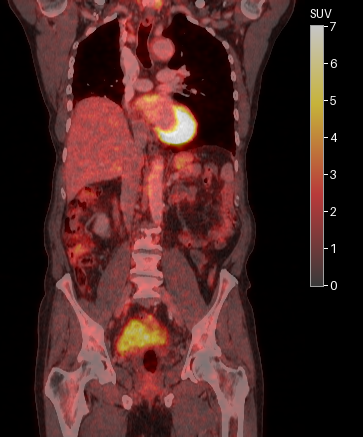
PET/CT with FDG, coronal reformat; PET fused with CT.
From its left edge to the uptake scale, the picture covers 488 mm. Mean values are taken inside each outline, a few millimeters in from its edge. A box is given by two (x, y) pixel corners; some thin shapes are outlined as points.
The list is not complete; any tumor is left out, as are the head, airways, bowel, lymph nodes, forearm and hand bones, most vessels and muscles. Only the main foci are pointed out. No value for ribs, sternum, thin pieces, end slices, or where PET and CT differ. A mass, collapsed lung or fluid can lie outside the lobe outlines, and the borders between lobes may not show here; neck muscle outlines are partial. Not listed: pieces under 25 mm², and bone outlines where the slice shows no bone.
The plane lies in the middle of the trunk.
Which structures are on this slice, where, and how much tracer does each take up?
| Structure | Location | Uptake |
|---|---|---|
| bladder | (117, 336)-(139, 352) and (156, 336)-(159, 340) | SUV up to 5.7 here |
| right kidney | (93, 212)-(110, 237) | - |
| liver | (65, 98)-(132, 200) and (141, 158)-(143, 164) | mean SUV 2.0 |
| lower lobe of the left lung | (170, 114)-(234, 155) | mean SUV 0.4, well below the liver |
| lower lobe of the right lung | outline (84, 94) (88, 94) (89, 96) (90, 94) (113, 94) (117, 98) (120, 98) (120, 106) (111, 98) (100, 97) (99, 95) (80, 98) (73, 106) (73, 99) (83, 96) | - |
| middle lobe of the right lung | (72, 83)-(79, 97) and (114, 92)-(122, 97) | - |
| upper lobe of the left lung | (163, 15)-(232, 121) | mean SUV 0.4, well below the liver |
| upper lobe of the right lung | (73, 19)-(123, 97) | mean SUV 0.4, well below the liver |
| pancreas | (180, 165)-(200, 177) | mean SUV 2.0, similar to the liver |
| spleen | (220, 163)-(232, 183) | - |
| stomach with its contents | (172, 152)-(192, 168) | mean SUV 3.0, above the liver |
| heart muscle | (166, 109)-(196, 143) | above the display maximum of SUV 7 |
| left atrium | (136, 94)-(177, 134) | mean SUV 2.6, above the liver |
| right atrium | (127, 107)-(147, 136) | mean SUV 1.4, below the liver |
| left ventricle | (168, 116)-(182, 134) | - |
| aorta | (148, 158)-(163, 222) and (152, 39)-(172, 57) | mean SUV 2.0, similar to the liver |
| left iliac vein | outline (156, 287) (163, 287) (172, 298) (181, 315) (181, 325) (176, 322) (170, 309) (155, 290) | mean SUV 1.6, below the liver |
| right iliac vein | (115, 283)-(130, 314) | mean SUV 1.3, below the liver |
| IVC | (120, 126)-(148, 228) | mean SUV 1.6, below the liver |
| portal or splenic vein | (172, 173)-(179, 179) | - |
| pulmonary artery | (157, 69)-(175, 82) and (133, 79)-(151, 91) | mean SUV 1.7, similar to the liver |
| left gluteus medius | (227, 289)-(248, 359) | mean SUV 0.8 |
| right gluteus medius | (47, 293)-(67, 368) | mean SUV 0.8 |
| left gluteus minimus | (215, 308)-(235, 363) | mean SUV 0.9 |
| right gluteus minimus | (57, 308)-(81, 367) | mean SUV 1.0 |
| left iliopsoas muscle | (164, 248)-(217, 323) | mean SUV 1.0 |
| right iliopsoas muscle | (79, 242)-(129, 323) | mean SUV 0.9 |
| left iliac bone and acetabulum | outline (221, 268) (225, 268) (237, 282) (226, 293) (214, 323) (214, 342) (220, 353) (219, 355) (202, 355) (193, 363) (191, 361) (189, 368) (192, 371) (193, 369) (196, 375) (193, 377) (195, 380) (190, 378) (182, 380) (182, 368) (185, 365) (192, 340) (191, 330) (194, 324) (198, 323) (215, 303) | mean SUV 1.4 |
| left ischiopubic ramus | (164, 394)-(172, 406) | - |
| right iliac bone and acetabulum | outline (65, 274) (69, 274) (71, 290) (77, 303) (102, 328) (104, 348) (115, 375) (114, 383) (100, 382) (98, 377) (101, 376) (101, 366) (93, 359) (84, 361) (78, 357) (83, 344) (82, 326) (70, 300) (56, 286) (57, 281) | mean SUV 1.4 |
| right ischiopubic ramus and ischium | (121, 396)-(130, 410) | mean SUV 1.4 |
| left clavicle | (196, 0)-(203, 7) | - |
| right clavicle | (95, 0)-(104, 5) | - |
| left femur | (192, 353)-(248, 436) | mean SUV 0.8 |
| right femur | (45, 356)-(103, 436) | mean SUV 1.0 |
| left humerus | (241, 0)-(264, 18) | mean SUV 0.5 |
| right humerus | (37, 0)-(66, 16) | mean SUV 0.7 |
| vertebrae (parts of four levels) | (143, 0)-(158, 1) and (133, 227)-(161, 248) and (130, 253)-(161, 277) and (131, 278)-(161, 297) | mean SUV 1.8 |
| right ribs | (105, 13)-(116, 22) and (86, 28)-(95, 35) and (72, 41)-(77, 48) and (70, 56)-(73, 68) and (68, 69)-(72, 78) and (67, 84)-(71, 93) and (67, 101)-(71, 110) and (66, 118)-(69, 130) and (63, 148)-(65, 160) and (61, 188)-(64, 198) | - |
| left ribs | (186, 17)-(196, 23) and (206, 28)-(214, 35) and (222, 41)-(228, 48) and (227, 54)-(232, 63) and (230, 71)-(234, 80) and (233, 90)-(236, 98) and (233, 109)-(237, 119) and (234, 131)-(238, 145) and (234, 161)-(237, 172) and (234, 195)-(238, 203) | - |
Increased uptake in or close to the bladder lies at (119, 321)-(163, 350); SUV up to 6.3 here.
A focus of increased uptake lies in the lower neck, near the midline, next to the spine, at (153, 0)-(161, 8); SUV up to 3.9 here. Focal uptake in the lower neck, right of the midline, at (136, 0)-(139, 1): SUV up to 3.2 here.